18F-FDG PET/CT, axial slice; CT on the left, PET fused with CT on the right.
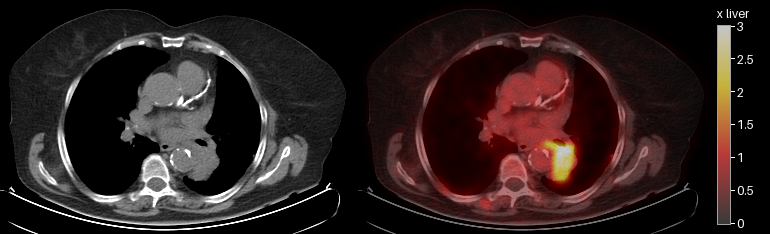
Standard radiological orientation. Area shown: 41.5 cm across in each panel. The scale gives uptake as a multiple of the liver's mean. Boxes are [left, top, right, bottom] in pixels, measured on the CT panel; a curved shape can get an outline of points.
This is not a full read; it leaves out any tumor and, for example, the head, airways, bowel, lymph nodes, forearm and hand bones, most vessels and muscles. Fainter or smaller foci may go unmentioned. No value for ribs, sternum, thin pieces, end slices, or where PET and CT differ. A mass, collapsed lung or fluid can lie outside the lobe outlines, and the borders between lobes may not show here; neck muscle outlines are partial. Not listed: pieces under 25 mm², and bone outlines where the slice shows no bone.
Chest.
| Structure | Location | Uptake |
|---|---|---|
| left lower lobe | [184, 170, 239, 193] | - |
| right lower lobe | [66, 135, 157, 193] | mean uptake 0.3 times the liver's |
| right middle lobe | [65, 60, 136, 137] | mean uptake 0.2 times the liver's |
| left upper lobe | [207, 59, 260, 175] | mean uptake 0.2 times the liver's |
| right upper lobe | [103, 46, 166, 86] | mean uptake 0.2 times the liver's |
| left atrium | [165, 128, 175, 135] | - |
| aorta | [146, 74, 177, 105] and [170, 148, 193, 169] | mean uptake 0.8 times the liver's |
| junction of the right ventricular outflow tract and the main pulmonary artery | [175, 61, 204, 93] | mean uptake 0.8 times the liver's |
| pulmonary artery | [132, 124, 147, 132] | - |
| left deep back muscles | [159, 198, 194, 209] | - |
| right deep back muscles | [121, 197, 150, 210] | - |
| left scapula | [258, 147, 289, 181] | - |
| right scapula | [39, 163, 54, 183] | - |
| sternum | [161, 37, 184, 46] | - |
| vertebrae (parts of two levels) | [142, 156, 169, 183] and [130, 186, 181, 200] and [153, 198, 157, 205] | mean uptake 0.8 times the liver's |
| right ribs | [109, 46, 119, 54] and [65, 77, 78, 106] and [58, 133, 71, 175] and [94, 194, 121, 201] | - |
| left ribs | [221, 52, 249, 80] and [260, 105, 266, 123] and [254, 140, 265, 166] and outline 235,186 237,186 238,189 221,201 209,202 204,200 207,197 216,196 226,192 | - |
Focal uptake in the chest, left of the midline, next to the left lower lobe and the left upper lobe, at [184, 140, 217, 182]: peak over 3 x liver, where the scale ends.